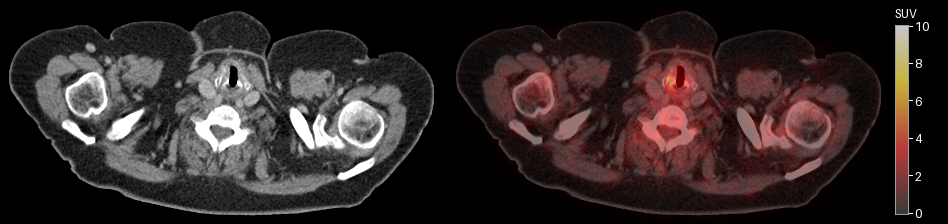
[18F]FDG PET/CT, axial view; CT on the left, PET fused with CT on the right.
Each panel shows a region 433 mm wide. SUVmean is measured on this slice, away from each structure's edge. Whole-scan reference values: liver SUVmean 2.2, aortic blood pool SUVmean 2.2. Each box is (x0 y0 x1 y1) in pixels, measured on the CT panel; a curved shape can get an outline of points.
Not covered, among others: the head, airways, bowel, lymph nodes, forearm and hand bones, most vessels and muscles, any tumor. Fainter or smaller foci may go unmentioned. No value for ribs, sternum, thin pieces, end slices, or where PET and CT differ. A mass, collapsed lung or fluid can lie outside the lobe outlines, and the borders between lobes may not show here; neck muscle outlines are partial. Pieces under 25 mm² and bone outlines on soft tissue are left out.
The slice passes through the lower neck.
Left deep back muscles (part), (223 146 248 174), SUVmean about 1.5. The right deep back muscles (part) are at (183 135 208 166), SUVmean about 1.6. Left clavicle (290 107 314 148): SUVmean about 1.0. Right clavicle at (108 109 144 138). Left humerus, (338 101 383 148), SUVmean about 1.3. Right humerus, (66 71 107 117), SUVmean about 1.5. Left scapula (313 117 348 148) and (339 159 373 179): SUVmean about 2.0. Right scapula: (63 120 93 144). The cervical vertebrae (parts of two levels) are at (214 105 238 116) and (191 111 253 151).
A focus of increased uptake lies in the lower neck, near the midline, in front of the spine, at (218 70 232 96); peak SUV 5.8 in this picture. A focus of increased uptake lies in the lower neck, left of the midline, in front of the spine, at (234 76 244 90); peak SUV 3.8 in this picture. There is a focus of increased uptake in the lower neck, left of the midline, next to the spine (peak SUV 3.1 in this picture), at (232 98 236 104).